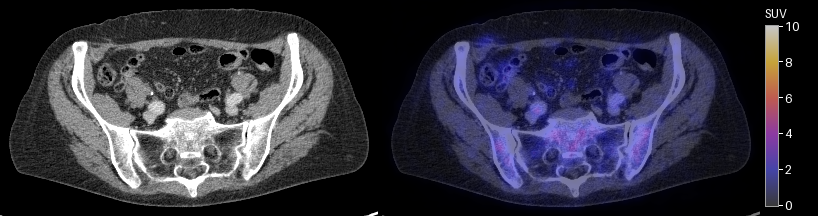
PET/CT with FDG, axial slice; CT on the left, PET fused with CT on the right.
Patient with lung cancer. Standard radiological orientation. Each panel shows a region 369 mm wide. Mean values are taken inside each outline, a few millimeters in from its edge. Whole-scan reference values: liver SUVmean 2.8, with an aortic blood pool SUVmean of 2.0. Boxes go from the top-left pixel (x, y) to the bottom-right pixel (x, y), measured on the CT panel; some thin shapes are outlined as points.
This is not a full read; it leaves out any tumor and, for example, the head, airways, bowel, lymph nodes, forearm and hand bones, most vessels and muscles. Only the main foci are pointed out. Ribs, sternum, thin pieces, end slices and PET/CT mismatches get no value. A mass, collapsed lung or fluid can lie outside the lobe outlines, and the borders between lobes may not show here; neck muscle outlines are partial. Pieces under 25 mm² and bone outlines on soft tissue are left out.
Pelvis.
| Structure | Location | Uptake |
|---|---|---|
| left iliac artery | (230, 93) to (242, 103) | - |
| right iliac artery | (149, 101) to (163, 112) | - |
| left iliac vein | (226, 104) to (239, 115) | - |
| right iliac vein | (143, 110) to (156, 121) | - |
| left paraspinal muscles | (201, 179) to (228, 192) | - |
| right paraspinal muscles | (150, 181) to (186, 195) | mean SUV 0.9 |
| left gluteus maximus | outline (309, 131) (314, 131) (317, 138) (305, 154) (274, 174) (260, 177) (270, 158) (281, 147) | mean SUV 0.6 |
| right gluteus maximus | outline (70, 142) (79, 142) (102, 158) (120, 184) (109, 183) (90, 171) (72, 154) | mean SUV 0.6 |
| left gluteus medius | outline (312, 53) (326, 62) (331, 76) (323, 112) (313, 123) (279, 144) (272, 144) (272, 136) (281, 119) (314, 86) (315, 70) (310, 63) | mean SUV 0.7 |
| right gluteus medius | outline (50, 81) (57, 82) (66, 98) (102, 133) (108, 144) (108, 154) (101, 154) (58, 121) (50, 104) | mean SUV 0.8 |
| left gluteus minimus | outline (301, 47) (305, 47) (308, 53) (309, 63) (311, 64) (311, 78) (308, 87) (295, 100) (304, 83) | - |
| right gluteus minimus | (63, 58) to (79, 104) | - |
| left iliacus muscle | outline (286, 48) (293, 61) (293, 78) (288, 90) (265, 114) (250, 114) (250, 107) (280, 75) | mean SUV 0.8 |
| left psoas muscle | (232, 75) to (256, 97) | mean SUV 1.0 |
| right iliacus muscle | outline (86, 75) (91, 76) (98, 93) (128, 111) (131, 116) (128, 124) (113, 123) (96, 110) (84, 87) | mean SUV 1.0 |
| right psoas muscle | (126, 79) to (149, 106) | mean SUV 0.9 |
| left iliac bone | outline (290, 33) (296, 33) (299, 39) (302, 84) (277, 115) (269, 135) (268, 154) (259, 169) (246, 180) (243, 177) (243, 150) (247, 143) (247, 122) (269, 115) (283, 100) (294, 78) (294, 61) (287, 43) | mean SUV 2.1 |
| right iliac bone | outline (75, 42) (86, 44) (83, 56) (86, 97) (107, 122) (131, 130) (131, 157) (139, 175) (139, 186) (130, 187) (120, 177) (113, 166) (109, 139) (103, 127) (75, 95) (70, 81) (72, 45) | mean SUV 1.9 |
| sacrum | (132, 115) to (246, 195) | mean SUV 1.9 |